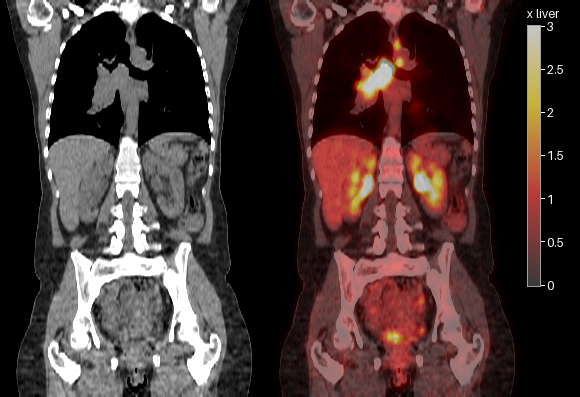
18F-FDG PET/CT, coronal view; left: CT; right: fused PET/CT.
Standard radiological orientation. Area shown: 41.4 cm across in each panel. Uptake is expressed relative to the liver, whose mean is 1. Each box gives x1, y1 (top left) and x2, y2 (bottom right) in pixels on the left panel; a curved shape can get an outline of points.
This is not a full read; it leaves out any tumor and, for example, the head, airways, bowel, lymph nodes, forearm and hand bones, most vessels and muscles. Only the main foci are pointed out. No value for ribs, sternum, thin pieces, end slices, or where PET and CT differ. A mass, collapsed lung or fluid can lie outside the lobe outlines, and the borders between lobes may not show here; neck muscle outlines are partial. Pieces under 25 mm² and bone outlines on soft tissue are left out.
The plane lies in the middle of the trunk.
On this slice:
- Urinary bladder: x1=127 y1=341 x2=132 y2=343
- Left kidney: x1=143 y1=153 x2=184 y2=215; mean uptake 1.5 times the liver's
- Right kidney: x1=79 y1=153 x2=112 y2=221; mean uptake 1.6 times the liver's
- Liver: x1=50 y1=134 x2=109 y2=230; mean uptake on this slice 1.0 times the whole liver's mean
- Left lower lobe: x1=139 y1=88 x2=209 y2=143; mean uptake 0.3 times the liver's
- Right lower lobe: x1=48 y1=81 x2=122 y2=146; mean uptake 0.2 times the liver's
- Left upper lobe: x1=136 y1=16 x2=203 y2=93; mean uptake 0.2 times the liver's
- Right upper lobe: x1=56 y1=13 x2=125 y2=83; mean uptake 0.2 times the liver's
- Pancreas: x1=170 y1=150 x2=186 y2=165; mean uptake 0.7 times the liver's
- Spleen: x1=149 y1=134 x2=194 y2=158 and x1=198 y1=144 x2=206 y2=152; mean uptake 0.7 times the liver's
- Left atrium: x1=122 y1=88 x2=133 y2=99
- Aorta: x1=126 y1=94 x2=138 y2=133 and x1=132 y1=47 x2=145 y2=58; mean uptake 0.7 times the liver's
- Pulmonary artery: x1=140 y1=63 x2=151 y2=71
- Left gluteus maximus: x1=217 y1=303 x2=221 y2=330
- Left gluteus medius: x1=188 y1=253 x2=219 y2=330; mean uptake 0.3 times the liver's
- Right gluteus medius: x1=48 y1=259 x2=74 y2=340; mean uptake 0.3 times the liver's
- Left gluteus minimus: outline 190,294 194,297 199,312 205,322 205,330 203,330 197,316 195,315
- Right gluteus minimus: outline 74,300 76,300 76,312 74,318 72,319 69,333 66,334 66,337 63,337 64,328 69,321 72,312 72,303
- Left psoas: x1=142 y1=181 x2=150 y2=205
- Right psoas: outline 111,184 114,188 112,202 110,203 105,218 103,218 102,221 101,216 104,203 106,197 108,196
- Left ilium and acetabulum: x1=166 y1=244 x2=195 y2=340; mean uptake 0.5 times the liver's
- Left inferior pubic (ischiopubic) ramus: x1=152 y1=353 x2=158 y2=365
- Right ilium and acetabulum: x1=71 y1=253 x2=99 y2=346; mean uptake 0.6 times the liver's
- Right inferior pubic (ischiopubic) ramus: x1=111 y1=356 x2=117 y2=368
- Sacrum: x1=91 y1=256 x2=166 y2=290; mean uptake 0.7 times the liver's
- Left clavicle: x1=166 y1=6 x2=172 y2=12
- Right clavicle: x1=71 y1=6 x2=82 y2=15
- Left femur: x1=179 y1=322 x2=220 y2=387; mean uptake 0.4 times the liver's
- Right femur: x1=48 y1=341 x2=79 y2=383 and x1=70 y1=331 x2=88 y2=349; mean uptake 0.3 times the liver's
- Left humerus: x1=203 y1=0 x2=219 y2=12; mean uptake 0.7 times the liver's
- Right humerus: x1=28 y1=0 x2=52 y2=27; mean uptake 0.2 times the liver's
- Right scapula: x1=63 y1=9 x2=68 y2=18 and x1=44 y1=25 x2=49 y2=30
- Vertebrae (parts of 10 levels): x1=132 y1=0 x2=136 y2=2 and x1=109 y1=0 x2=112 y2=2 and x1=121 y1=3 x2=139 y2=18 and x1=127 y1=19 x2=133 y2=21 and x1=121 y1=138 x2=134 y2=146 and x1=117 y1=147 x2=139 y2=162 and x1=115 y1=163 x2=139 y2=180 and x1=116 y1=181 x2=139 y2=196 and x1=133 y1=203 x2=146 y2=215 and x1=111 y1=206 x2=121 y2=215 and x1=109 y1=219 x2=123 y2=237 and x1=132 y1=219 x2=148 y2=237 and x1=151 y1=222 x2=158 y2=227 and x1=135 y1=234 x2=160 y2=249 and x1=103 y1=238 x2=121 y2=252 and x1=125 y1=253 x2=134 y2=255; mean uptake 0.8 times the liver's
- Right ribs: x1=94 y1=3 x2=118 y2=15 and x1=72 y1=25 x2=79 y2=33 and x1=60 y1=44 x2=64 y2=52 and x1=55 y1=59 x2=58 y2=68 and x1=52 y1=75 x2=55 y2=83 and x1=49 y1=94 x2=52 y2=102 and x1=46 y1=109 x2=49 y2=118 and x1=45 y1=125 x2=49 y2=137 and x1=44 y1=147 x2=47 y2=155 and x1=48 y1=169 x2=51 y2=180 and x1=56 y1=191 x2=58 y2=196
- Left ribs: x1=141 y1=9 x2=145 y2=12 and x1=162 y1=9 x2=172 y2=21 and x1=185 y1=31 x2=191 y2=37 and x1=197 y1=47 x2=200 y2=55 and x1=201 y1=59 x2=205 y2=68 and x1=203 y1=72 x2=207 y2=80 and x1=206 y1=88 x2=209 y2=96 and x1=208 y1=103 x2=212 y2=115 and x1=209 y1=119 x2=212 y2=130 and x1=211 y1=138 x2=213 y2=149 and x1=209 y1=166 x2=212 y2=174
On PET there is increased uptake at x1=151 y1=163 x2=153 y2=168 and x1=151 y1=172 x2=178 y2=202, in or next to the left kidney (highest among them: peak above 3 times the liver's mean, the top of the scale). On PET there is increased uptake at x1=88 y1=188 x2=91 y2=193, x1=89 y1=172 x2=94 y2=180 and x1=89 y1=175 x2=110 y2=208, in or next to the right kidney (brightest of these: peak above 3 times the liver's mean, the top of the scale).
Increased uptake in the chest, right of the midline, next to the right upper lobe covers x1=92 y1=56 x2=138 y2=99 (peak above 3 times the liver's mean, the top of the scale). Focal uptake in the chest, near the midline, next to the left upper lobe and the aorta, at x1=130 y1=41 x2=137 y2=49: peak uptake 2.5 times the liver's mean.